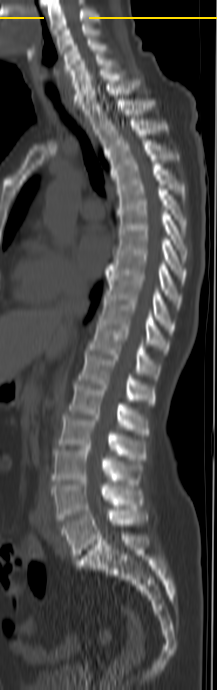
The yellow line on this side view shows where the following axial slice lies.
The line runs through the body of C2.
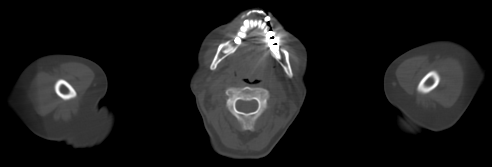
Axial CT, bone window.
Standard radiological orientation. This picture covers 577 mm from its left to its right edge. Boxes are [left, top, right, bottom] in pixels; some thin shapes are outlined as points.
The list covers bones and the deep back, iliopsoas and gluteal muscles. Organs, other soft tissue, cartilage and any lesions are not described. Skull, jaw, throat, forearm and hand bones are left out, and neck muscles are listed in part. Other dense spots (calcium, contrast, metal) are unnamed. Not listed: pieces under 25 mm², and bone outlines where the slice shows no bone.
| Structure | Location |
|---|---|
| C2 vertebra | [226, 87, 269, 130] |
| left humerus | [417, 70, 440, 92] |
| right humerus | [54, 79, 76, 99] |